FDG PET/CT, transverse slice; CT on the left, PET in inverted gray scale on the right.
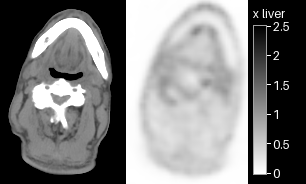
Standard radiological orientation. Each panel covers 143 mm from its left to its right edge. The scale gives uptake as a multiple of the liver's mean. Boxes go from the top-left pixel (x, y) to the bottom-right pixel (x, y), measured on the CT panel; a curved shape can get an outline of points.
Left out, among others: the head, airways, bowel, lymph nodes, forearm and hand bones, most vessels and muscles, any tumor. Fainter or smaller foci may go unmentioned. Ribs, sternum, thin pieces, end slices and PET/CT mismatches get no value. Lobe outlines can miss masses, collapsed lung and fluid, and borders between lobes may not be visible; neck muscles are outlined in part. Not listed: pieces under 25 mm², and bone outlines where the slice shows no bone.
Level of the middle cervical spine.
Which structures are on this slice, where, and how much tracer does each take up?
| Structure | Location | Uptake |
|---|---|---|
| cervical vertebrae (parts of two levels) | (35, 79) to (84, 112) and (33, 91) to (45, 108) and (52, 111) to (64, 126) | mean uptake 0.6 times the liver's |